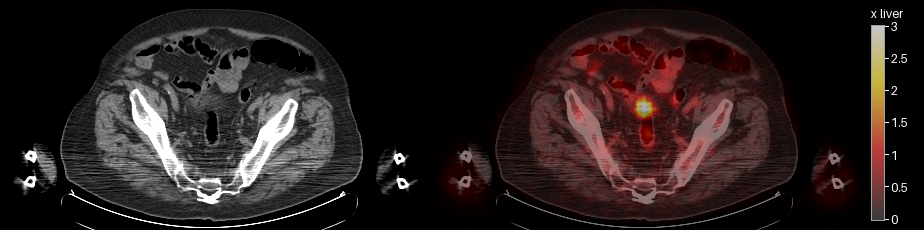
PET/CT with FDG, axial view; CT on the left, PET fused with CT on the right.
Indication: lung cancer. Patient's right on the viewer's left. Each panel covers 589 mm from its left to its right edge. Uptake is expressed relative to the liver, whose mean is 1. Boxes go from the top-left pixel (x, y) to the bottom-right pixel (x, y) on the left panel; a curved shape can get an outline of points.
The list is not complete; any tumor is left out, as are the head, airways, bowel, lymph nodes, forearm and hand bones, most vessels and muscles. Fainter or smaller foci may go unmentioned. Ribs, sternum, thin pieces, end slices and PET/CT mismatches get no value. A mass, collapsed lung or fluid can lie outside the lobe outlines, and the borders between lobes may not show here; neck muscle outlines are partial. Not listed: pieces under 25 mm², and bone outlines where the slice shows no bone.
The slice passes through the pelvis.
Anatomy and uptake:
Left iliac artery: (256, 96) to (262, 104)
Right iliac artery: (164, 86) to (173, 93)
Left iliac vein: (247, 103) to (256, 114)
Right iliac vein: (170, 93) to (178, 110)
Left paraspinal muscles: (223, 197) to (229, 202)
Left gluteus maximus: outline (307, 161) (319, 161) (320, 166) (278, 193) (256, 201) (244, 200) (244, 196) (277, 173); about 0.2 x liver
Right gluteus maximus: (103, 155) to (177, 200); about 0.3 x liver
Left gluteus medius: (272, 107) to (332, 166); about 0.2 x liver
Right gluteus medius: (96, 101) to (151, 160); about 0.3 x liver
Left gluteus minimus: outline (306, 103) (313, 103) (316, 106) (307, 130) (301, 136) (277, 146) (278, 141) (295, 127) (301, 109); about 0.2 x liver
Right gluteus minimus: outline (115, 95) (122, 98) (129, 116) (147, 136) (149, 144) (141, 141) (118, 120) (111, 103); about 0.3 x liver
Left iliopsoas muscle: (258, 88) to (299, 122); about 0.4 x liver
Right iliopsoas muscle: outline (128, 81) (138, 82) (155, 91) (165, 103) (164, 115) (159, 116) (138, 90) (128, 88) (126, 86); about 0.4 x liver
Left iliac bone: outline (289, 99) (297, 104) (292, 125) (289, 131) (273, 145) (254, 179) (246, 185) (243, 176) (243, 163) (246, 156) (254, 147) (261, 129); about 0.5 x liver
Right iliac bone: outline (135, 89) (164, 125) (169, 147) (178, 164) (174, 172) (168, 173) (152, 141) (133, 118) (130, 93); about 0.5 x liver
Sacrum: outline (243, 159) (242, 176) (245, 185) (233, 194) (222, 192) (213, 203) (199, 200) (200, 197) (194, 189) (183, 190) (174, 178) (178, 166) (181, 165) (190, 180) (197, 182) (201, 179) (217, 178) (225, 187) (233, 181) (235, 171); about 0.4 x liver
Further areas of uptake in the abdomen or pelvis: (201, 101) to (216, 116); peak above the display maximum of 3 x liver.